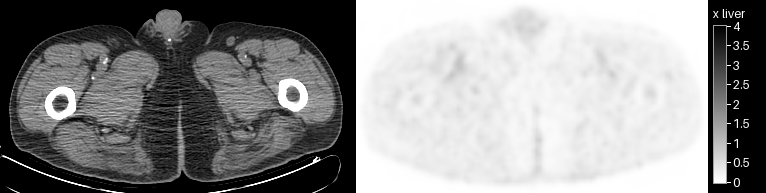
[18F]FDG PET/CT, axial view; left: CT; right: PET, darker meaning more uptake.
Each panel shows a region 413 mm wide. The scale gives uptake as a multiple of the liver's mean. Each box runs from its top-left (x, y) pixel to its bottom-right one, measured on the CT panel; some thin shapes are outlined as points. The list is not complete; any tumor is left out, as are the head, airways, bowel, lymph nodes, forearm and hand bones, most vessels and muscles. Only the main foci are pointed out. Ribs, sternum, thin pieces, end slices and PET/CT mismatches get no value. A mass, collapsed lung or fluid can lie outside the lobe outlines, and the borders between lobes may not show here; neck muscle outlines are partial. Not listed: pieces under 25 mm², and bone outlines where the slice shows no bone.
Level of the upper thighs, below the pelvic bones.
[{"structure": "left gluteus maximus", "location": "(216, 118) to (299, 169)", "uptake": "about 0.3 x liver"}, {"structure": "right gluteus maximus", "location": "(55, 127) to (147, 172)", "uptake": "about 0.3 x liver"}, {"structure": "left femur", "location": "(278, 78) to (307, 111)", "uptake": "about 0.3 x liver"}, {"structure": "right femur", "location": "(45, 86) to (75, 119)", "uptake": "about 0.3 x liver"}]